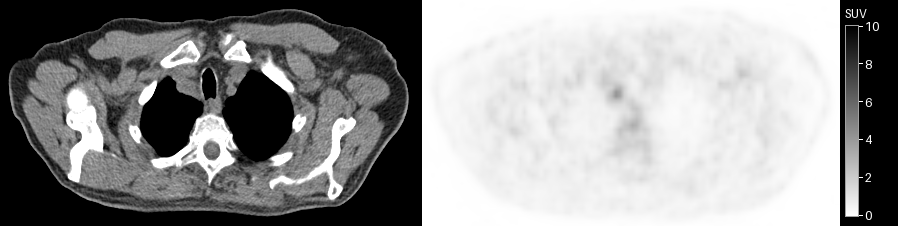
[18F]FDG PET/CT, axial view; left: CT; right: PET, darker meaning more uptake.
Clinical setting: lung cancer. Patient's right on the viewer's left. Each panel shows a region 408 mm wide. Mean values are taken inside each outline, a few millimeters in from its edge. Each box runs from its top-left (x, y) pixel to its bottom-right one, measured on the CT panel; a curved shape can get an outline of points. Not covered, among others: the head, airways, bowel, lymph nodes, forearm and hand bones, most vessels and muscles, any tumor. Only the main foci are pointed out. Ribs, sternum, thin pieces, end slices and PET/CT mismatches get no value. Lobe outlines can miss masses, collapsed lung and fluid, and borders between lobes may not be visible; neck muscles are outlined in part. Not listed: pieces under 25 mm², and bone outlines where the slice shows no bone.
Lower neck and top of the chest.
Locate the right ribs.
At (140, 83) to (156, 104) and (130, 126) to (140, 142) and outline (192, 135) (196, 141) (193, 148) (174, 164) (158, 167) (152, 162) (152, 160) (163, 157) (171, 157) (182, 150) (189, 144).
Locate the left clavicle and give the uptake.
At (225, 40) to (250, 61); SUVmean about 1.1.
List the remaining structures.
Left ribs: outline (267, 62) (273, 65) (275, 72) (282, 74) (293, 90) (284, 90) (264, 73) (263, 68) and (292, 116) to (305, 131) and (227, 134) to (235, 149) and (271, 153) to (291, 165)
Left deep back muscles: (217, 166) to (246, 193); SUVmean about 0.8
Sternum: (223, 34) to (233, 46)
Vertebrae (parts of two levels): (193, 114) to (227, 140) and outline (218, 141) (224, 142) (227, 152) (235, 160) (221, 167) (209, 181) (207, 171) (198, 161) (178, 166) (184, 157) (196, 150) (199, 142) (203, 142) (201, 153) (208, 161) (215, 161) (221, 155); SUVmean about 2.1
Right upper lobe: (141, 79) to (200, 155); SUVmean about 0.6
Right scapula: (66, 107) to (103, 181); SUVmean about 0.9
Left upper lobe: (224, 72) to (291, 159); SUVmean about 0.4
Right clavicle: (159, 41) to (199, 67); SUVmean about 1.1
Left scapula: outline (338, 117) (351, 117) (355, 122) (340, 138) (340, 152) (332, 166) (333, 177) (341, 186) (339, 193) (329, 197) (330, 179) (326, 173) (299, 184) (278, 182) (271, 186) (271, 180) (279, 175) (292, 179) (306, 177) (325, 158) (331, 146) (332, 125); SUVmean about 0.9
Right humerus: (65, 87) to (92, 111)
Right deep back muscles: (172, 163) to (206, 190); SUVmean about 0.7
A focus of increased uptake lies in the chest, right of the midline, next to the right upper lobe, at (190, 88) to (199, 98); peak SUV 4.1 in this picture.